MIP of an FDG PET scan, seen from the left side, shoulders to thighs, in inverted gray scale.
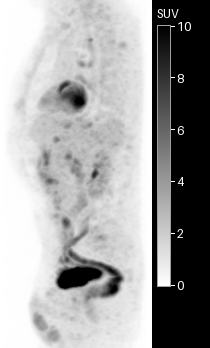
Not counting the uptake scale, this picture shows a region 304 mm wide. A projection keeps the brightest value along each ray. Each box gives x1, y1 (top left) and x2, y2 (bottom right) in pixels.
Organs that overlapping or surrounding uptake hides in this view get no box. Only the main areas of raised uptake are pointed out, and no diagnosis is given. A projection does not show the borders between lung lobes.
Heart, x1=33 y1=73 x2=96 y2=119, peak above SUV 10, the top of the scale. Urinary bladder, x1=53 y1=251 x2=101 y2=300, peak above SUV 10, the top of the scale. The kidney region is at x1=78 y1=143 x2=115 y2=201, peak SUV 8.6 in this picture.
Focal uptake at the level of the abdomen, at x1=65 y1=153 x2=70 y2=160: peak SUV 5.8 in this picture. A focus of increased uptake lies at the level of the chest, at x1=87 y1=38 x2=92 y2=41; peak SUV 4.7 in this picture. A focus of increased uptake lies at the level of the chest, at x1=76 y1=59 x2=85 y2=68; peak SUV 4.7 in this picture. Focal uptake at the level of the lower chest or upper abdomen, at x1=64 y1=124 x2=70 y2=128: peak SUV 4.7 in this picture. There is a focus of increased uptake at the level of the chest (peak SUV 4.2 in this picture), at x1=73 y1=74 x2=94 y2=92. A focus of increased uptake lies at the level of the chest, at x1=86 y1=60 x2=92 y2=68; peak SUV 3.9 in this picture.
Further areas of uptake project over the abdomen or pelvis at x1=84 y1=259 x2=123 y2=302, x1=63 y1=227 x2=87 y2=249, x1=61 y1=217 x2=70 y2=230, x1=44 y1=178 x2=59 y2=185, x1=42 y1=150 x2=50 y2=166 and x1=35 y1=316 x2=42 y2=326; brightest of these: peak above SUV 10, the top of the scale.